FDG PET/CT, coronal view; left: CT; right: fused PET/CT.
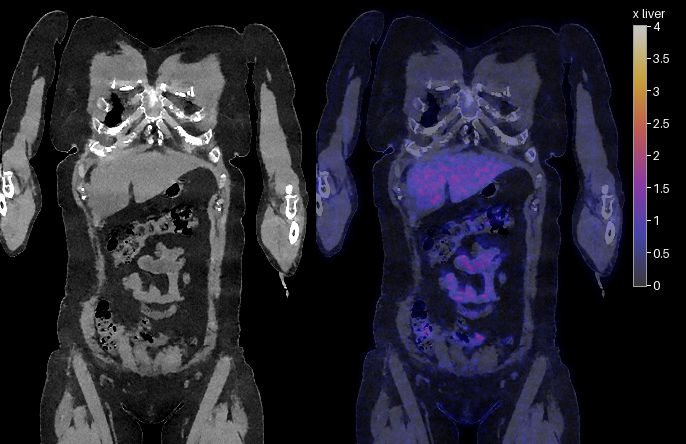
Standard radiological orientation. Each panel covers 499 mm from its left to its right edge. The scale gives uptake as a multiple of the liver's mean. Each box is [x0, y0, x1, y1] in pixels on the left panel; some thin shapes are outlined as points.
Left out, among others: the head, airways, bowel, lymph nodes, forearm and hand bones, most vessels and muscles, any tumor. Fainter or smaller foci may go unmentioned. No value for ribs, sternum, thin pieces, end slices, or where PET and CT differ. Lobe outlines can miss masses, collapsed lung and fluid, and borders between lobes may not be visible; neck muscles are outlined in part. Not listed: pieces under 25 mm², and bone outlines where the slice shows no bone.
The plane lies in the front part of the trunk.
Liver, [89, 148, 201, 227], here 0.9 times the whole liver's mean. The middle lobe of the right lung is at [104, 94, 125, 125]. Stomach with its contents, [163, 179, 183, 197], about 0.2 x liver. Left humerus at [285, 183, 293, 193]. Sternum at [141, 84, 162, 125]. Right ribs: [93, 118, 103, 133] and [89, 140, 97, 150]. Left ribs: [194, 111, 199, 120] and [204, 129, 210, 143] and [210, 148, 218, 162] and [220, 174, 224, 177].